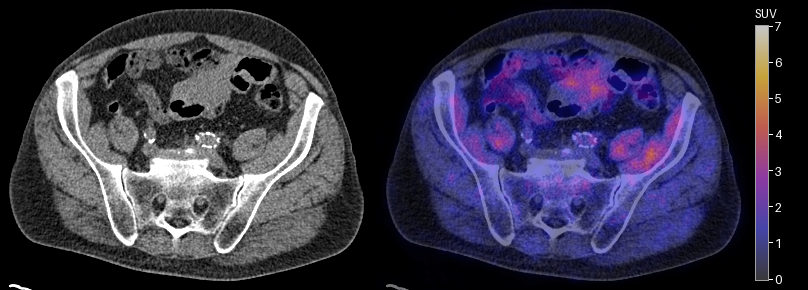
FDG PET/CT, axial view; left: CT; right: fused PET/CT.
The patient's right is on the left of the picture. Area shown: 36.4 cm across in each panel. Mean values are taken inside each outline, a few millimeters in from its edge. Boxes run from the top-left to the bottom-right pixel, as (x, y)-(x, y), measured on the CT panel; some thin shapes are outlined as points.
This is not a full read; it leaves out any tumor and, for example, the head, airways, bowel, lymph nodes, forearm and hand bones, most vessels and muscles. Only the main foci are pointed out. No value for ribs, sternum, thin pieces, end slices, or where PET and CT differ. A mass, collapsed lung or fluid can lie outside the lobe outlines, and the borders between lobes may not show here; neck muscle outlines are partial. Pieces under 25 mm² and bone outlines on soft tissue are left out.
Pelvic level.
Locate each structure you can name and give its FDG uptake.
[{"structure": "left iliac artery", "location": "(196, 132)-(219, 148)", "uptake": "SUVmean 1.7"}, {"structure": "right iliac artery", "location": "(144, 127)-(155, 142)"}, {"structure": "left iliac vein", "location": "(191, 144)-(224, 168)", "uptake": "SUVmean 1.3"}, {"structure": "right iliac vein", "location": "(142, 143)-(156, 155)"}, {"structure": "left deep back muscles", "location": "(180, 235)-(210, 257)", "uptake": "SUVmean 0.9"}, {"structure": "right deep back muscles", "location": "(140, 229)-(170, 254)", "uptake": "SUVmean 1.2"}, {"structure": "left gluteus maximus", "location": "(236, 209)-(323, 260)", "uptake": "SUVmean 1.1"}, {"structure": "right gluteus maximus", "location": "(51, 193)-(109, 242)", "uptake": "SUVmean 0.9"}, {"structure": "left gluteus medius", "location": "outline (331, 129) (338, 132) (341, 141) (341, 171) (335, 186) (303, 205) (259, 219) (257, 212) (271, 193) (298, 178) (319, 160)", "uptake": "SUVmean 1.2"}, {"structure": "right gluteus medius", "location": "(36, 119)-(101, 205)", "uptake": "SUVmean 1.0"}, {"structure": "left gluteus minimus", "location": "outline (321, 112) (326, 115) (327, 132) (320, 152) (303, 171) (284, 180) (285, 173) (307, 155) (317, 116)", "uptake": "SUVmean 1.3"}, {"structure": "right gluteus minimus", "location": "outline (53, 96) (56, 117) (76, 150) (76, 154) (60, 140) (54, 131) (50, 114) (50, 99)"}, {"structure": "left iliopsoas", "location": "(233, 106)-(303, 172)", "uptake": "SUVmean 2.5"}, {"structure": "right iliopsoas", "location": "(77, 98)-(138, 162)", "uptake": "SUVmean 1.9"}, {"structure": "left ilium", "location": "outline (311, 92) (323, 102) (317, 114) (310, 150) (296, 167) (275, 180) (263, 195) (239, 242) (227, 253) (220, 253) (214, 241) (229, 212) (237, 205) (243, 178) (270, 171) (291, 151) (303, 124) (307, 95)", "uptake": "SUVmean 1.2"}, {"structure": "right ilium", "location": "outline (66, 71) (75, 71) (78, 77) (76, 117) (82, 139) (103, 161) (121, 166) (122, 191) (130, 203) (136, 224) (136, 237) (131, 245) (115, 236) (99, 178) (82, 152) (69, 141) (60, 124) (56, 80)", "uptake": "SUVmean 1.1"}, {"structure": "sacrum", "location": "(122, 158)-(242, 239)", "uptake": "SUVmean 1.3"}]